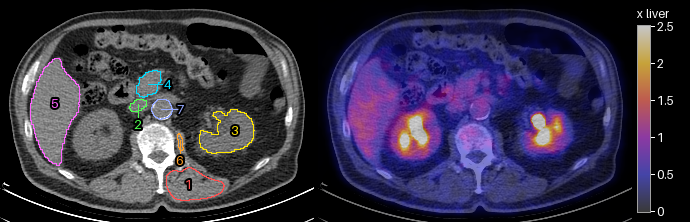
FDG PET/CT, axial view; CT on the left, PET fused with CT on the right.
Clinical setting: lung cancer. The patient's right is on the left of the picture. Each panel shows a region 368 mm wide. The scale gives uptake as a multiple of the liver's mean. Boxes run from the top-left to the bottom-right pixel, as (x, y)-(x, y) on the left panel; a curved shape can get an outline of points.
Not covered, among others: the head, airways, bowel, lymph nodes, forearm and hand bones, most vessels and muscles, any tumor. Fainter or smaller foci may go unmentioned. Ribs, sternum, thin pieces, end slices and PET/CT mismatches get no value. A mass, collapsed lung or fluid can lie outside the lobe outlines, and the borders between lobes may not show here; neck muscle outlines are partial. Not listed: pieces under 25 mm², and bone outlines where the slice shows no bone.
Abdominal level.
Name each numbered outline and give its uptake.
1: left deep back muscles, mean uptake 0.3 times the liver's
2: inferior vena cava
3: left kidney, mean uptake 1.7 times the liver's
4: pancreas, mean uptake 0.8 times the liver's
5: liver, mean uptake on this slice 0.9 times the whole liver's mean
6: left psoas
7: aorta, mean uptake 0.8 times the liver's
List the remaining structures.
Right kidney: (72, 108)-(121, 160); mean uptake 1.8 times the liver's
Right deep back muscles: (94, 172)-(155, 200); mean uptake 0.3 times the liver's
Right psoas: (131, 141)-(137, 156)
Vertebra: (137, 124)-(176, 192) and (135, 165)-(140, 171); mean uptake 0.8 times the liver's
Right ribs: (25, 121)-(30, 136) and (59, 170)-(72, 178)
Left ribs: (286, 115)-(291, 125) and (256, 158)-(268, 168)
On PET there is increased uptake at (213, 114)-(232, 145) and (236, 122)-(241, 129), in or next to the left kidney (brightest of these: peak over 2.5 x liver, where the scale ends). On PET there is increased uptake at (81, 132)-(91, 149) and (90, 115)-(109, 145), in or next to the right kidney (brightest of these: peak over 2.5 x liver, where the scale ends).